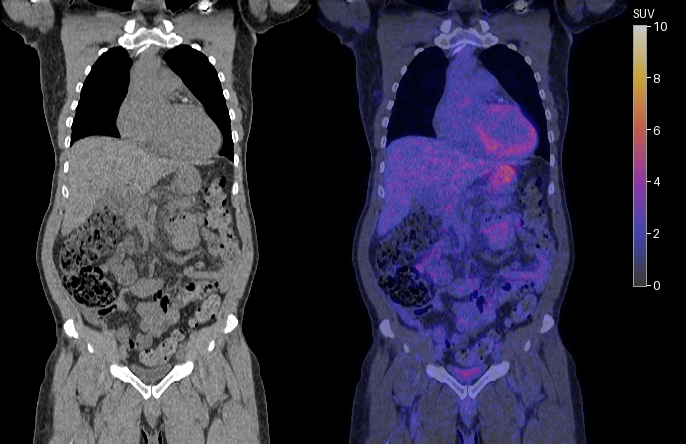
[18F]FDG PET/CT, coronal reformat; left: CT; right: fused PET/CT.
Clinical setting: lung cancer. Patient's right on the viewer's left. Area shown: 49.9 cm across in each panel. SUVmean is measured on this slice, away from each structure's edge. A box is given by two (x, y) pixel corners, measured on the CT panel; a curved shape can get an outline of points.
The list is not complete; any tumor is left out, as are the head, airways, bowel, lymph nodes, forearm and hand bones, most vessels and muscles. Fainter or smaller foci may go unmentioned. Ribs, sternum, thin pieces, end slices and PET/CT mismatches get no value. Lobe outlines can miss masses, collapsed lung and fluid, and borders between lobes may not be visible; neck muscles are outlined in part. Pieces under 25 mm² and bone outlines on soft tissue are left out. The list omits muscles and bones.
The plane lies in the middle of the trunk.
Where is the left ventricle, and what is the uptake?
At (160, 107)-(213, 151); SUVmean 2.6, similar to the liver.
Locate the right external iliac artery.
At (120, 343)-(125, 347).
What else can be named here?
Stomach: (173, 165)-(201, 194); SUVmean 3.6, above the liver
Portal and splenic vein: (120, 191)-(125, 194)
Left external iliac artery: (179, 343)-(184, 349)
Right external iliac vein: (119, 348)-(126, 359)
Left external iliac or femoral vein: (175, 348)-(182, 361)
Gallbladder: (94, 200)-(103, 211)
Left lower lobe: (223, 154)-(232, 158)
Pulmonary artery: (157, 71)-(178, 95); SUVmean 2.1, below the liver
Urinary bladder: (131, 363)-(170, 381); peak SUV 4.4 in this picture
Pancreas: (124, 200)-(148, 228) and (168, 197)-(193, 209); SUVmean 2.2, similar to the liver
Right upper lobe: (80, 47)-(130, 95); SUVmean 0.5, well below the liver
Aorta: (132, 54)-(163, 111); SUVmean 2.1, below the liver
Left upper lobe: outline (180, 45) (187, 45) (191, 49) (201, 52) (217, 73) (229, 116) (232, 153) (219, 153) (223, 143) (223, 135) (219, 127) (208, 115) (204, 105) (183, 83) (181, 77) (169, 66) (165, 57) (166, 52); SUVmean 0.6, well below the liver
Right atrium: (117, 96)-(154, 145); SUVmean 2.0, below the liver
Right middle lobe: (70, 94)-(125, 140); SUVmean 0.5, well below the liver
Liver: (61, 137)-(185, 235); SUVmean 2.5
Myocardium: outline (174, 103) (192, 103) (209, 116) (217, 126) (220, 137) (215, 153) (209, 156) (188, 156) (187, 154) (174, 153) (165, 145) (160, 136) (159, 126) (165, 127) (172, 140) (190, 152) (206, 152) (214, 145) (214, 131) (204, 118) (192, 110) (174, 111) (171, 108); SUVmean 3.5, above the liver
Right ventricle: (149, 127)-(170, 153); SUVmean 2.1, below the liver
Increased uptake in or close to the urinary bladder lies at (147, 373)-(152, 376); peak SUV 4.4 in this picture.